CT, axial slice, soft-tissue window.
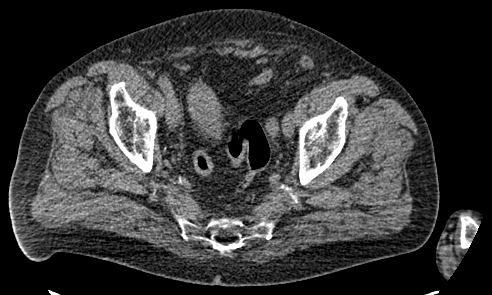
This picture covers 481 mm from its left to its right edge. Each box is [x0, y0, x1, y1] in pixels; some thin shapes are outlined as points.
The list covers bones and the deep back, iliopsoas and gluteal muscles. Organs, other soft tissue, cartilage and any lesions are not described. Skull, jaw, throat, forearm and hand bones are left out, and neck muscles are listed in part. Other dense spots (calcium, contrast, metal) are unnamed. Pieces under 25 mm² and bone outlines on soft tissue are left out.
The slice passes through the pelvis.
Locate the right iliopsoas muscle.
At [106, 65, 162, 111].
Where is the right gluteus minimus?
Outline 89,89 98,94 105,130 124,154 127,165 114,161 94,138 83,110 83,99.
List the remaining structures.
Left gluteus maximus: [269, 206, 407, 255]
Left gluteus minimus: outline 365,109 376,112 376,121 364,151 347,170 329,178 329,168 345,151 357,117
Sacrum: [178, 217, 272, 252]
Right gluteus maximus: [37, 179, 179, 250]
Left iliopsoas muscle: [294, 79, 370, 122]
Left gluteus medius: [312, 122, 407, 208]
Right iliac bone: [109, 82, 156, 172]
Left iliac bone: [300, 98, 348, 184]
Right gluteus medius: [52, 102, 105, 187]